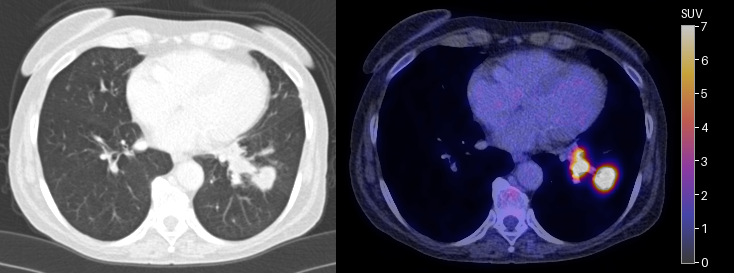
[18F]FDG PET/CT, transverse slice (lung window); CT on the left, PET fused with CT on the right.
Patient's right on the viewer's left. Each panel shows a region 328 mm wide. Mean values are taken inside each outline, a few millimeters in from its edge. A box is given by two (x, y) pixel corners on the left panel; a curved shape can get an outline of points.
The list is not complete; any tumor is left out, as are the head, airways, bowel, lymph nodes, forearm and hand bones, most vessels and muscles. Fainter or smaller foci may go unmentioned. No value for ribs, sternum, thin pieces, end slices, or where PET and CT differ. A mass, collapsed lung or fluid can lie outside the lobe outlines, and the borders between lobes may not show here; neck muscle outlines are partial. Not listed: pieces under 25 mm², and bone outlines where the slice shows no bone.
The slice passes through the chest.
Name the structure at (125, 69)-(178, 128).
Right atrium, mean SUV 1.4.
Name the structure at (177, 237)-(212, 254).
Left paraspinal muscles, mean SUV 0.9.
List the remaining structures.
Left ventricle: (185, 72)-(256, 137); mean SUV 1.5
Lower lobe of the left lung: (193, 109)-(304, 240); mean SUV 0.3
Right ventricle: (153, 49)-(230, 99); mean SUV 1.3
Heart muscle: outline (228, 64) (247, 64) (261, 73) (267, 89) (266, 105) (252, 128) (229, 142) (216, 143) (211, 136) (233, 129) (253, 111) (257, 100) (253, 78) (244, 71) (230, 72) (207, 94) (193, 97) (184, 106) (182, 98) (205, 76); mean SUV 1.1
Upper lobe of the left lung: outline (250, 50) (263, 53) (289, 76) (298, 90) (301, 108) (263, 131) (242, 135) (261, 119) (270, 99) (267, 75) (253, 62) (248, 54); mean SUV 0.3
Vertebrae (parts of two levels): (152, 183)-(188, 230) and (158, 231)-(184, 243); mean SUV 1.7
Lower lobe of the right lung: (37, 110)-(172, 240); mean SUV 0.3
Middle lobe of the right lung: (40, 46)-(144, 126); mean SUV 0.2
Aorta: (176, 161)-(203, 189); mean SUV 1.4
Right ribs: (47, 53)-(72, 79) and (31, 116)-(38, 145) and (40, 181)-(67, 226) and outline (150, 211) (154, 213) (155, 219) (145, 233) (131, 242) (116, 245) (117, 242) (135, 232) (146, 220)
Right paraspinal muscles: (134, 235)-(166, 252); mean SUV 0.8
Left atrium: (154, 110)-(207, 149); mean SUV 1.3
Left ribs: (285, 66)-(303, 86) and (305, 113)-(312, 139) and (281, 175)-(300, 220) and outline (190, 210) (198, 224) (208, 234) (223, 242) (222, 244) (201, 237) (189, 226) (187, 215)
A focus of increased uptake lies in the left lung field, in or next to the lower lobe of the left lung, at (229, 146)-(279, 193); peak above the display maximum of SUV 7.